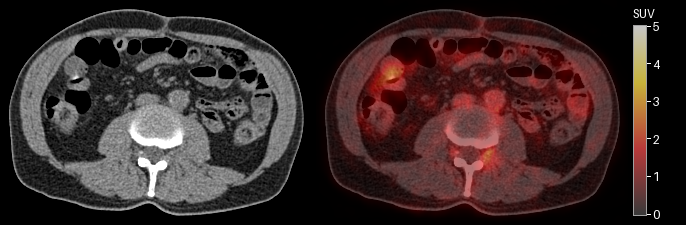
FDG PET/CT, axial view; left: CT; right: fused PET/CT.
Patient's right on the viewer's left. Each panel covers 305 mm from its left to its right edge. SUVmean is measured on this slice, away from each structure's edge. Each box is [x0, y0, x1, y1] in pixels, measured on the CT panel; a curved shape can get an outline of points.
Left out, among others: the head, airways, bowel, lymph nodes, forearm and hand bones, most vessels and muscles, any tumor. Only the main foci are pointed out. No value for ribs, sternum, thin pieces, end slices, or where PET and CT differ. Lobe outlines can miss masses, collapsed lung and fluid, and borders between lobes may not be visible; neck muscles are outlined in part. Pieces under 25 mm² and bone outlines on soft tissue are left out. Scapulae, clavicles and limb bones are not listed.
Abdomen.
| Structure | Location | Uptake |
|---|---|---|
| aorta | [167, 90, 188, 108] | SUVmean about 1.5 |
| inferior vena cava | [135, 93, 157, 105] | - |
| left deep back muscles | [158, 167, 222, 202] | SUVmean about 0.6 |
| right deep back muscles | [86, 164, 146, 197] | SUVmean about 0.5 |
| left psoas | [181, 119, 208, 160] | SUVmean about 0.6 |
| right psoas | [100, 115, 128, 154] | SUVmean about 0.6 |
| vertebra | outline 131,131 144,140 158,140 165,143 169,143 180,134 181,142 167,148 161,148 157,145 142,145 131,137 and outline 139,158 149,161 153,166 159,161 166,163 163,170 159,170 155,174 152,196 148,196 150,174 146,166 139,165 | - |